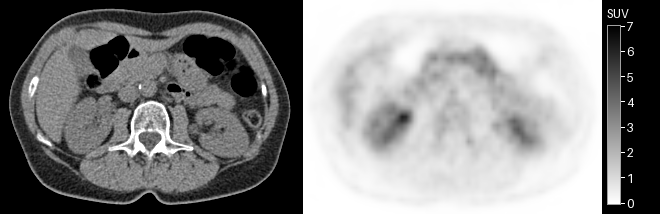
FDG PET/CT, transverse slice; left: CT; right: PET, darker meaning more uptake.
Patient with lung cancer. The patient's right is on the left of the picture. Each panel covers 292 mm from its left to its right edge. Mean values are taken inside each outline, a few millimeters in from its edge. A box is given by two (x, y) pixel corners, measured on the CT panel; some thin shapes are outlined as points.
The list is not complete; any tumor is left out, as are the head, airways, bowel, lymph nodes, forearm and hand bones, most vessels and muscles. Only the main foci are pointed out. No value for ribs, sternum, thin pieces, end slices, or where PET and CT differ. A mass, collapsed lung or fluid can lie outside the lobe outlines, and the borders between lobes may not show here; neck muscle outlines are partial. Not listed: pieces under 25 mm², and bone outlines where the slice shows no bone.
Abdominal level.
The gallbladder is at (68, 45)-(90, 73), SUVmean 1.4. Left kidney, (197, 108)-(247, 156), SUVmean 2.4. Right kidney (65, 97)-(110, 152): SUVmean 3.1. Liver outline (87, 30) (106, 31) (112, 36) (87, 50) (76, 44) (71, 44) (67, 50) (80, 89) (64, 119) (59, 140) (54, 141) (37, 120) (40, 76) (54, 51) and (130, 37)-(175, 52): SUVmean 1.4. Pancreas, (117, 56)-(166, 81), SUVmean 2.2. Stomach (170, 53)-(207, 84): SUVmean 2.8. The aorta is at (139, 79)-(156, 96), SUVmean 1.7. Inferior vena cava (119, 84)-(136, 101): SUVmean 1.7. Left deep back muscles, (156, 151)-(213, 190), SUVmean 0.7. The right deep back muscles are at (84, 153)-(146, 189), SUVmean 0.8. Left psoas (171, 107)-(187, 140): SUVmean 0.9. The right psoas is at (114, 110)-(127, 140), SUVmean 1.0. Vertebra outline (145, 102) (163, 105) (169, 119) (167, 133) (170, 140) (189, 145) (192, 149) (170, 153) (157, 150) (152, 155) (140, 149) (132, 155) (124, 149) (110, 150) (110, 147) (123, 144) (130, 138) (134, 110): SUVmean 1.8. The right ribs are at (30, 76)-(36, 93) and (37, 134)-(49, 144).
On PET there is increased uptake at (211, 125)-(220, 138), in or next to the left kidney (peak SUV 4.5 in this picture). On PET there is increased uptake at (82, 112)-(106, 139), in or next to the right kidney (peak SUV 6.1 in this picture).